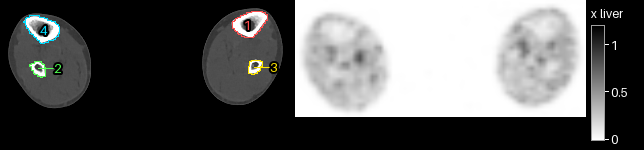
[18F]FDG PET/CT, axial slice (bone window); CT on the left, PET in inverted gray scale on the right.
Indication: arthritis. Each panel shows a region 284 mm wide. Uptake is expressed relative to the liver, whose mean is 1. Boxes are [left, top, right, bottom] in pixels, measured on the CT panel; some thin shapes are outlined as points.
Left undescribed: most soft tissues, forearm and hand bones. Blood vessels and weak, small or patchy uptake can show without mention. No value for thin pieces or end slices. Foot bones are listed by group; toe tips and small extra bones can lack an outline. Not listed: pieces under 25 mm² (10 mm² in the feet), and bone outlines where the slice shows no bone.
The slice passes through the lower legs.
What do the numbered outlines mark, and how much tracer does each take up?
1: left tibia, mean uptake 0.1 times the liver's
2: right fibula
3: left fibula
4: right tibia, mean uptake 0.1 times the liver's